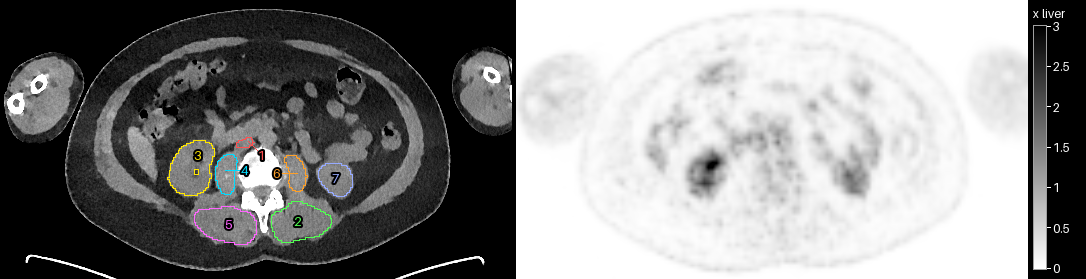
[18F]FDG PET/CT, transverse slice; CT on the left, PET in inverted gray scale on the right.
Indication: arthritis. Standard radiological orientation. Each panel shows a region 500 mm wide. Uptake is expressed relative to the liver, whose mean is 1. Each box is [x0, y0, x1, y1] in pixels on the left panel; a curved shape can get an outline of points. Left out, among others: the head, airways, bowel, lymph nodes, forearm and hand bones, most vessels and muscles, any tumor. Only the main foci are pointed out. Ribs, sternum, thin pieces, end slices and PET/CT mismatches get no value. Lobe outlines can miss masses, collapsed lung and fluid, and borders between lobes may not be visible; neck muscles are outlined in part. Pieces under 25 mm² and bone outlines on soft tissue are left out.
The slice passes through the abdomen.
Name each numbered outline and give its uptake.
1: inferior vena cava
2: left deep back muscles, mean uptake 0.2 times the liver's
3: right kidney, mean uptake 1.3 times the liver's
4: right psoas, mean uptake 0.2 times the liver's
5: right deep back muscles, mean uptake 0.2 times the liver's
6: left psoas, mean uptake 0.1 times the liver's
7: left kidney, mean uptake 1.3 times the liver's
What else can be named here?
Liver: [127, 128, 155, 178]
Aorta: [259, 131, 275, 147]
Vertebrae (parts of two levels): [238, 148, 280, 187] and [271, 189, 282, 207] and [241, 191, 253, 208] and [249, 198, 276, 231]
On PET there is increased uptake at [185, 179, 194, 185] and [189, 157, 203, 172], in or next to the right kidney (highest among them: peak above 3 times the liver's mean, the top of the scale).